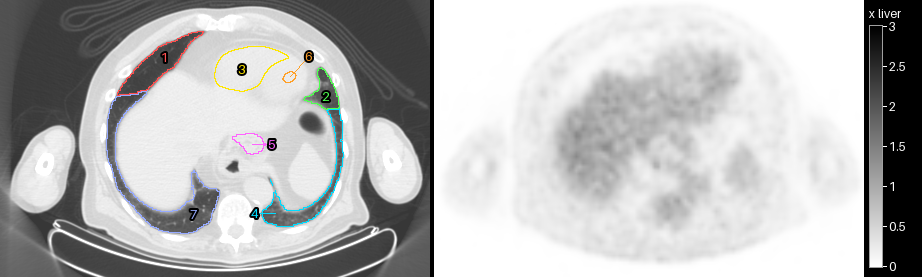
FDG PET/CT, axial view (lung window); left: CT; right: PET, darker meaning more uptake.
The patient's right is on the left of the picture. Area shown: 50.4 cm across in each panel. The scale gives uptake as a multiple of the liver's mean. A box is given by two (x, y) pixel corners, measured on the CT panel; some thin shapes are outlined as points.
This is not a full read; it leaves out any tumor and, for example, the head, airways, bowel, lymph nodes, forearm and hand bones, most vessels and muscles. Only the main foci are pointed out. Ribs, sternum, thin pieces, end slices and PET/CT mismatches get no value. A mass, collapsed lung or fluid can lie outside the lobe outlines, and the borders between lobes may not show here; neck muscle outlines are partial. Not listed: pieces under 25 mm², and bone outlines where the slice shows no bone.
Level of the lung bases and upper abdomen.
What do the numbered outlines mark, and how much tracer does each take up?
1: right middle lobe, mean uptake 0.1 times the liver's
2: left upper lobe
3: right ventricle, mean uptake 0.6 times the liver's
4: left lower lobe, mean uptake 0.3 times the liver's
5: stomach, mean uptake 0.7 times the liver's
6: left ventricle
7: right lower lobe, mean uptake 0.3 times the liver's
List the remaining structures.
Liver: (118, 72)-(269, 204); here 0.9 times the whole liver's mean
Spleen: (289, 142)-(327, 198); mean uptake 0.6 times the liver's
Myocardium: (260, 58)-(307, 103)
Aorta: (244, 177)-(272, 204); mean uptake 0.7 times the liver's
Inferior vena cava: (197, 145)-(211, 155)
Left deep back muscles: (241, 236)-(285, 258); mean uptake 0.4 times the liver's
Right deep back muscles: (192, 241)-(230, 257)
Left humerus: (383, 150)-(400, 170); mean uptake 0.1 times the liver's
Right humerus: (36, 153)-(53, 175); mean uptake 0.1 times the liver's
Sternum: (205, 18)-(232, 30)
Vertebra: (218, 195)-(252, 250); mean uptake 0.8 times the liver's
Right ribs: (119, 66)-(130, 77) and (106, 90)-(113, 101) and (101, 124)-(105, 142) and (105, 162)-(111, 180) and (122, 200)-(143, 225) and (163, 234)-(185, 240)
Left ribs: (311, 50)-(323, 62) and (332, 74)-(339, 86) and (341, 109)-(346, 122) and (343, 142)-(347, 156) and (326, 181)-(340, 209) and (283, 227)-(306, 233)